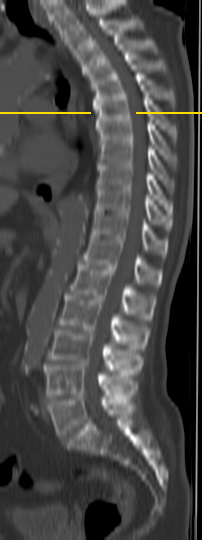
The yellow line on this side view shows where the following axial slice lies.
The line runs through the body of T6.
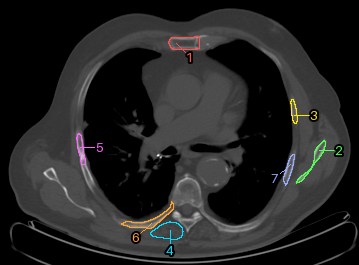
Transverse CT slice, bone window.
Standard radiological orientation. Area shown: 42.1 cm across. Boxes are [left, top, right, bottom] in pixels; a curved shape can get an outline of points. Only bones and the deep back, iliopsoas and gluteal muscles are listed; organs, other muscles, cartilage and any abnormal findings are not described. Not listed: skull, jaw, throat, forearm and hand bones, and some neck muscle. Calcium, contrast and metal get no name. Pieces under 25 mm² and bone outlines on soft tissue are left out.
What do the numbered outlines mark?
1: sternum
2: left scapula
3: left 5th rib
4: right deep back muscles
5: right 5th rib
6: right 7th rib
7: left 6th rib
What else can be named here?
T6 vertebra: [173, 176, 201, 207] and [172, 214, 201, 230]
Part of T7: [192, 212, 199, 216]
Left 4th rib: [264, 50, 281, 68]
Left 7th rib: outline 201,206 207,214 222,224 239,226 254,221 260,222 255,227 243,231 221,231 201,213
Right 4th rib: outline 98,64 99,66 88,84 82,104 79,107 78,98 81,89 88,75
Right 6th rib: [81, 165, 94, 192]
Right scapula: outline 49,168 54,169 69,197 76,204 89,208 94,215 73,203 56,181 44,175 44,171
Left deep back muscles: [191, 223, 219, 240]